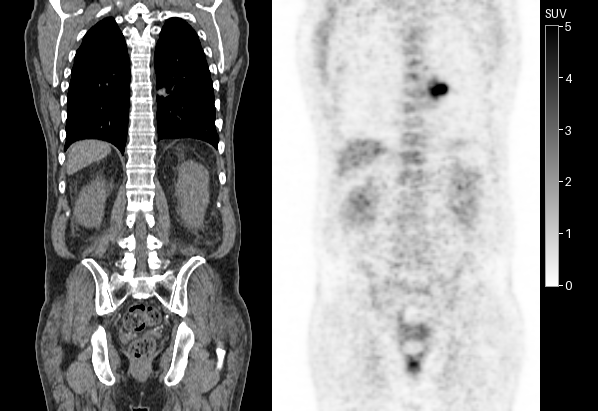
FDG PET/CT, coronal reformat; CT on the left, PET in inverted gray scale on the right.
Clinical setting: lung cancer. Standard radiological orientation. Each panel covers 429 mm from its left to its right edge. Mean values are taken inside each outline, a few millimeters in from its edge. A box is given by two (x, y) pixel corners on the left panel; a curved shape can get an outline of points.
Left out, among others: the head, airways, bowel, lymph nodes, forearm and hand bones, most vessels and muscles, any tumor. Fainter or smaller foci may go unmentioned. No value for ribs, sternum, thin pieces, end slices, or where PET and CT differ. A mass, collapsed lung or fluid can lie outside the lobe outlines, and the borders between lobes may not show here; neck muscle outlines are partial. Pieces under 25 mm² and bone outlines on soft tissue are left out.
The plane lies in the back part of the trunk.
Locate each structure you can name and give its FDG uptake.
The left kidney is at (175, 160)-(208, 226), SUVmean 1.6. Right kidney, (73, 180)-(106, 228), SUVmean 1.9. Liver (66, 139)-(110, 174): SUVmean 1.9. Left lower lobe (154, 43)-(217, 147): SUVmean 0.5. Right lower lobe, (64, 56)-(129, 153), SUVmean 0.5. Left upper lobe, (158, 17)-(199, 46), SUVmean 0.5. The right upper lobe is at (71, 17)-(127, 70), SUVmean 0.5. Left deep back muscles at (144, 0)-(158, 8). Right deep back muscles at (118, 0)-(133, 8). Left gluteus maximus outline (234, 325) (237, 325) (238, 327) (238, 342) (239, 343) (239, 350) (238, 351) (238, 356) (237, 357) (237, 363) (236, 364) (236, 369) (233, 373) (232, 376) (230, 377) (230, 386) (229, 387) (229, 395) (227, 396) (227, 402) (225, 403) (225, 408) (224, 410) (214, 410) (214, 407) (212, 406) (212, 392) (213, 392) (214, 390) (216, 389) (216, 388) (221, 387) (222, 385) (223, 385) (224, 383) (225, 383) (226, 381) (227, 381) (228, 379) (230, 378) (230, 347) (231, 346) (231, 342) (230, 341) (230, 336) (228, 335) (228, 330) (229, 330) (230, 328) (232, 328) (234, 326): SUVmean 0.5. Right gluteus maximus (43, 300)-(70, 410): SUVmean 0.5. The left gluteus medius is at (188, 266)-(233, 342), SUVmean 0.6. The right gluteus medius is at (61, 265)-(92, 335), SUVmean 0.5. Left gluteus minimus at (197, 328)-(202, 333). Left psoas, (155, 184)-(169, 234), SUVmean 0.7. The right psoas is at (112, 184)-(124, 235), SUVmean 0.7. The left hip bone is at (164, 321)-(193, 386), SUVmean 1.0. Left ilium, outline (196, 255) (203, 257) (204, 262) (197, 265) (186, 280) (186, 311) (181, 316) (178, 312) (171, 311) (177, 286) (177, 276) (181, 266), SUVmean 1.2. The right hip bone is at (90, 327)-(114, 384), SUVmean 1.0. Right ilium (81, 259)-(112, 314): SUVmean 1.2. Sacrum (106, 270)-(175, 309): SUVmean 1.1. Left femur: (217, 347)-(224, 369). The left scapula is at outline (215, 0) (221, 0) (213, 15) (221, 43) (221, 72) (217, 67) (220, 57) (219, 39) (212, 15) (208, 10) (197, 7) (197, 4) (199, 4) (203, 8) (210, 8). Right scapula outline (49, 0) (59, 0) (59, 7) (68, 15) (69, 13) (72, 15) (78, 9) (81, 9) (81, 14) (67, 16) (62, 23) (62, 31) (56, 51) (55, 74) (57, 82) (55, 85) (53, 83) (54, 58) (61, 21): SUVmean 1.4. Vertebrae (parts of 16 levels) (117, 2)-(121, 7) and (129, 4)-(148, 14) and (142, 11)-(158, 22) and (125, 15)-(136, 22) and (129, 26)-(150, 42) and (131, 43)-(150, 57) and (131, 58)-(149, 70) and (131, 71)-(150, 85) and (131, 86)-(150, 100) and (131, 101)-(152, 115) and (129, 116)-(153, 130) and (127, 133)-(154, 147) and (126, 150)-(154, 166) and (126, 169)-(153, 187) and (126, 191)-(153, 209) and (126, 214)-(135, 226) and (146, 214)-(153, 226) and (118, 235)-(133, 249) and (147, 235)-(161, 249) and (148, 251)-(168, 267) and (115, 253)-(135, 267): SUVmean 1.6. Right ribs: (97, 8)-(109, 16) and (116, 17)-(122, 22) and (123, 26)-(129, 35) and (76, 30)-(84, 40) and (127, 39)-(130, 46) and (69, 51)-(74, 61) and (64, 69)-(70, 78) and (61, 83)-(67, 91) and (60, 96)-(66, 106) and (61, 111)-(66, 123) and (59, 129)-(65, 140) and (59, 152)-(63, 164) and (59, 182)-(63, 192). Left ribs at (159, 11)-(195, 22) and (151, 26)-(159, 33) and (198, 30)-(205, 40) and (151, 38)-(153, 46) and (204, 47)-(211, 57) and (210, 66)-(215, 74) and (212, 81)-(218, 91) and (214, 99)-(218, 110) and (215, 120)-(221, 130) and (218, 141)-(223, 153) and (219, 173)-(225, 183).
A focus of increased uptake lies in the left lung field, in or next to the left lower lobe, at (156, 79)-(175, 98); peak above SUV 5, the top of the scale.
Further areas of uptake in the abdomen or pelvis: (138, 362)-(144, 365); peak SUV 4.7 in this picture.